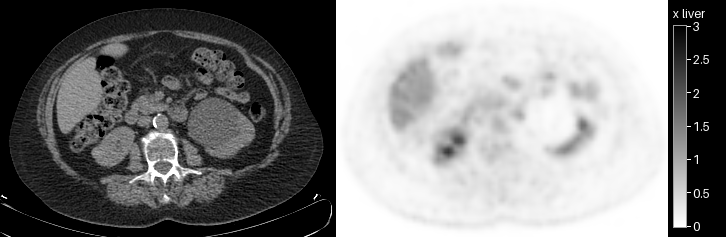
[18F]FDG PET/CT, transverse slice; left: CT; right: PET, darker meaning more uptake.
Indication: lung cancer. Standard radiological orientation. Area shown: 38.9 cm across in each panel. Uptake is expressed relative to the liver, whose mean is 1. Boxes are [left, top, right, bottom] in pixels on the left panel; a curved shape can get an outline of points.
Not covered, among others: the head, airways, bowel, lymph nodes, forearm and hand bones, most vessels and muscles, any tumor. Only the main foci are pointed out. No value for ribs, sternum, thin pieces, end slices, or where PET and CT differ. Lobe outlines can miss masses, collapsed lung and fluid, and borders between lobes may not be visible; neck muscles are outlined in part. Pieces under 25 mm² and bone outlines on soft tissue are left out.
Abdominal level.
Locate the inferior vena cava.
At [138, 117, 149, 126].
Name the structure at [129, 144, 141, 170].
Right psoas, mean uptake 0.3 times the liver's.
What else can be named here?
Left psoas: [183, 141, 201, 164]; mean uptake 0.3 times the liver's
Pancreas: [134, 95, 160, 113]; mean uptake 0.7 times the liver's
Vertebra: outline 152,133 171,135 176,146 177,163 183,168 200,173 189,172 181,178 172,173 165,182 160,176 154,176 150,181 141,178 131,181 146,173 149,168 142,140; mean uptake 0.6 times the liver's
Aorta: [153, 114, 167, 129]
Liver: [57, 57, 102, 132] and [101, 44, 128, 56]; here 1.0 times the whole liver's mean
Right deep back muscles: [110, 183, 162, 205]; mean uptake 0.3 times the liver's
Left deep back muscles: [170, 175, 220, 204]; mean uptake 0.3 times the liver's
Right kidney: [92, 126, 134, 166]; mean uptake 1.4 times the liver's
Left kidney: [207, 104, 254, 157]
On PET there is increased uptake at [108, 148, 115, 154] and [119, 138, 124, 142], in or next to the right kidney (highest among them: peak uptake 2.4 times the liver's mean).